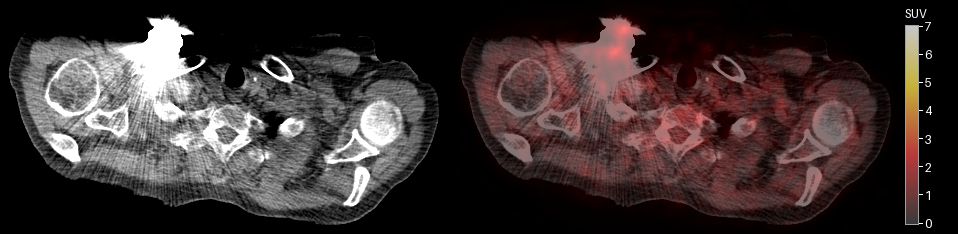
PET/CT with FDG, axial view; left: CT; right: fused PET/CT.
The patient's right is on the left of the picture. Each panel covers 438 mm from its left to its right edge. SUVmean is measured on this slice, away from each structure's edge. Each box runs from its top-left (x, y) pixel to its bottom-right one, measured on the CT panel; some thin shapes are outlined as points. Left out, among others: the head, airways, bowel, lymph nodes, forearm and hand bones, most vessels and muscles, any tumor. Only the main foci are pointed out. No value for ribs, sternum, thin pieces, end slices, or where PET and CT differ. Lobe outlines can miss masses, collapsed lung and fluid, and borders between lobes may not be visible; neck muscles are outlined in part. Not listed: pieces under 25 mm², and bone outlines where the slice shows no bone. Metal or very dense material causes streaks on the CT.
Level of the thoracic inlet.
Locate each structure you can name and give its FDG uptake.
[{"structure": "left deep back muscles", "location": "(229, 153) to (255, 181)", "uptake": "SUVmean 0.8"}, {"structure": "right deep back muscles", "location": "(186, 147) to (214, 175)", "uptake": "SUVmean 0.8"}, {"structure": "left clavicle", "location": "(262, 58) to (293, 82)", "uptake": "SUVmean 0.6"}, {"structure": "right clavicle", "location": "(156, 48) to (208, 84)", "uptake": "SUVmean 0.4"}, {"structure": "left humerus", "location": "(358, 99) to (400, 149)", "uptake": "SUVmean 0.4"}, {"structure": "right humerus", "location": "(45, 57) to (102, 118)", "uptake": "SUVmean 0.5"}, {"structure": "left scapula", "location": "outline (356, 128) (367, 142) (380, 150) (360, 161) (369, 174) (369, 182) (357, 202) (347, 205) (345, 202) (354, 183) (354, 165) (348, 161) (332, 163) (326, 157) (345, 145)", "uptake": "SUVmean 0.7"}, {"structure": "right scapula", "location": "(79, 103) to (127, 136) and (47, 133) to (79, 162)", "uptake": "SUVmean 0.6"}, {"structure": "vertebrae (parts of two levels)", "location": "(203, 105) to (251, 162) and (184, 136) to (203, 150) and (249, 148) to (262, 161)", "uptake": "SUVmean 1.4"}, {"structure": "right ribs", "location": "(155, 103) to (185, 121) and (189, 110) to (207, 119) and (170, 127) to (191, 146)"}, {"structure": "left rib", "location": "(246, 113) to (260, 124) and (279, 119) to (303, 136)"}]